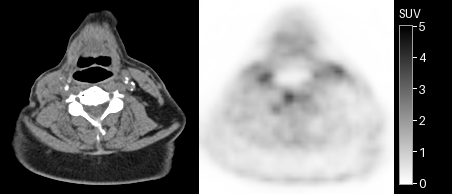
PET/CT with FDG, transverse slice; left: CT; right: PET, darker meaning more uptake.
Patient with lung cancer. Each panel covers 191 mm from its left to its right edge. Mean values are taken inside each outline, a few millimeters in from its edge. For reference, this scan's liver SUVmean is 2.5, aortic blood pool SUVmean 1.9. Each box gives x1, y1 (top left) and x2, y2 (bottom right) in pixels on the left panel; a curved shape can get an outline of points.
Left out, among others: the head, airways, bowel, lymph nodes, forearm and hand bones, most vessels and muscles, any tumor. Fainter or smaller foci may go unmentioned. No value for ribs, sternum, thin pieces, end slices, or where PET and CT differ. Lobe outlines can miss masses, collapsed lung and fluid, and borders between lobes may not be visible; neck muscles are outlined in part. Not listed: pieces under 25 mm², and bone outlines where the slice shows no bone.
Middle of the neck.
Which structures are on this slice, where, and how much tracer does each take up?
The cervical vertebra is at outline 90,87 98,87 104,92 117,90 122,94 122,97 115,98 120,99 121,108 105,114 101,121 103,134 88,118 69,111 73,102 67,99 71,94, SUVmean about 2.6.